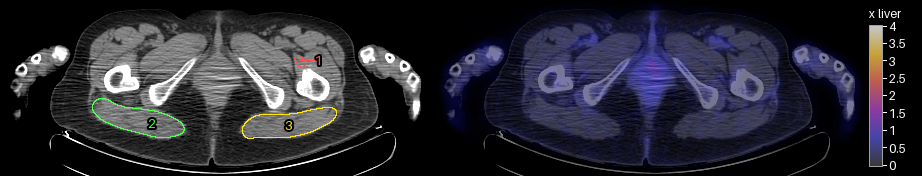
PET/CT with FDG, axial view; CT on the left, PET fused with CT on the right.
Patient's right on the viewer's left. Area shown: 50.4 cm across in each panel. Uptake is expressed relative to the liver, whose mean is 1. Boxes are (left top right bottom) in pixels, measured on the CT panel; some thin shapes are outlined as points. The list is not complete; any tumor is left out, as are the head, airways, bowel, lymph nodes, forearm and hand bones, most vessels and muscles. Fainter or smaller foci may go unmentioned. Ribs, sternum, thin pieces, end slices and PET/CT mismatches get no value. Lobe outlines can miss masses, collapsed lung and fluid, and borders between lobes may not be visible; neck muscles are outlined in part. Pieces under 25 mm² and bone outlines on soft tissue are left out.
Pelvic level.
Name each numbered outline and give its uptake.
1: left iliopsoas
2: right gluteus maximus, mean uptake 0.2 times the liver's
3: left gluteus maximus, mean uptake 0.2 times the liver's
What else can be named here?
Left inferior pubic (ischiopubic) ramus and ischium: outline 238,57 263,80 283,91 282,101 276,108 269,107 263,91 243,68; mean uptake 0.3 times the liver's
Right inferior pubic (ischiopubic) ramus and ischium: outline 193,58 196,59 194,63 174,85 165,100 155,105 150,99 150,87 171,78; mean uptake 0.4 times the liver's
Left femur: (297 69 329 100); mean uptake 0.3 times the liver's
Right femur: (104 64 138 92); mean uptake 0.4 times the liver's